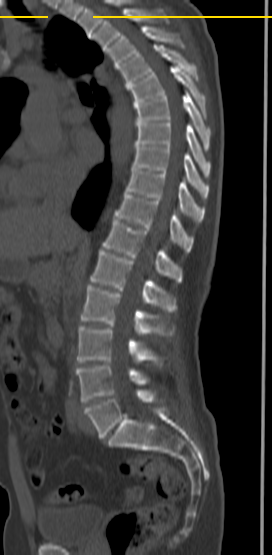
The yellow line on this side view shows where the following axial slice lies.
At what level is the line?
The line crosses the T2 vertebral body.
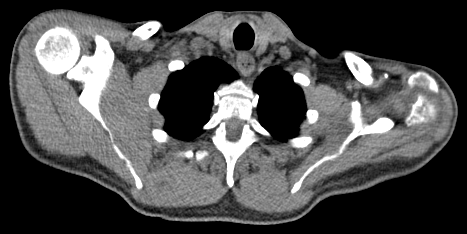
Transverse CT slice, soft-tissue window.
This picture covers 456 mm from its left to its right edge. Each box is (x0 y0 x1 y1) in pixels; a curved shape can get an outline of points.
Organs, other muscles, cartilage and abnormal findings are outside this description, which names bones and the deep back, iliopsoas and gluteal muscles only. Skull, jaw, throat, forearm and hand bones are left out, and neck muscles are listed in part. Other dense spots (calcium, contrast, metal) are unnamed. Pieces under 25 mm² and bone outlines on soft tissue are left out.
| Structure | Location |
|---|---|
| part of T1 | (218 80 253 97) |
| T2 vertebra | (217 97 251 119) |
| part of T3 | outline 221,123 225,130 223,136 231,143 240,139 244,126 259,138 246,145 234,161 231,185 228,183 228,161 212,139 |
| part of T4 | (197 152 203 157) |
| left 1st rib | (294 74 308 85) |
| left 2nd rib | (308 110 316 122) and (252 96 257 105) |
| left 3rd rib | (291 137 310 146) and (250 119 267 134) |
| right 1st rib | (169 61 183 69) |
| right 2nd rib | (149 95 159 108) and (214 94 218 103) |
| right 3rd rib | (154 130 167 140) and (205 114 218 127) |
| right 4th rib | (184 152 192 156) |
| left clavicle | (344 52 376 85) |
| right clavicle | (134 21 159 39) |
| left humerus | (406 92 436 125) |
| right humerus | (35 27 80 74) |
| left scapula | outline 353,103 360,105 366,123 387,118 394,121 393,125 385,131 351,140 339,156 315,166 293,192 301,177 321,158 338,150 351,133 and (408 73 436 100) |
| right scapula | outline 96,34 107,41 113,55 113,70 108,79 113,86 107,86 100,97 100,115 113,135 113,142 131,162 141,183 139,187 126,169 126,162 114,150 109,132 80,103 82,84 67,76 82,55 90,56 95,52 |
| left deep back muscles | (237 146 268 180) |
| right deep back muscles | (195 143 225 183) |